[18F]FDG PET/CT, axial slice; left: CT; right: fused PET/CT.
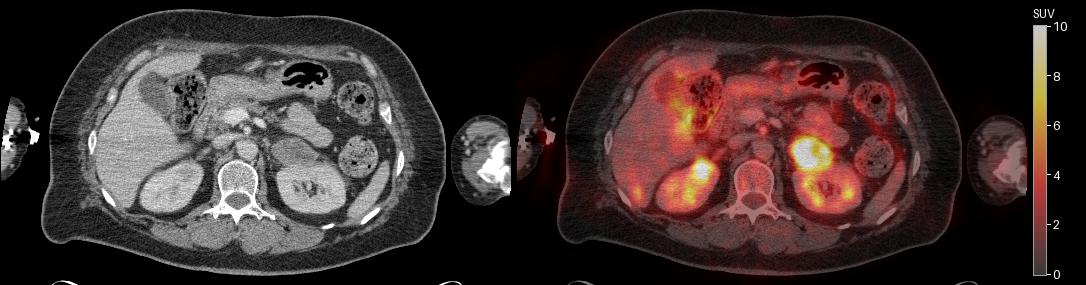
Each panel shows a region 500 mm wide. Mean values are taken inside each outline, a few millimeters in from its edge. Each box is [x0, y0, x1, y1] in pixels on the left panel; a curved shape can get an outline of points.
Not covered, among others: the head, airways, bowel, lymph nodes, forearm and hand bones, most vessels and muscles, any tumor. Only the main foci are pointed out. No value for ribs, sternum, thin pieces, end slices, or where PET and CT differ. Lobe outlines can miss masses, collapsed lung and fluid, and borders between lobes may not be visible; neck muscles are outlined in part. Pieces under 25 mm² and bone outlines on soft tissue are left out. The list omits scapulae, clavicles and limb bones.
Abdomen.
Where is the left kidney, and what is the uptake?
At [277, 164, 345, 213]; SUVmean 4.4, well above the liver.
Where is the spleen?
Outline 383,162 388,164 384,187 374,203 359,218 352,220 348,215 349,207 371,183.
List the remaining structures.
Left psoas: [261, 184, 265, 200]
Pancreas: outline 231,97 256,101 269,113 273,111 277,120 268,120 265,112 260,115 243,107 231,107 222,117 225,126 214,126 211,122 215,107
Vertebra: [209, 161, 273, 221]; SUVmean 2.8
Right ribs: [89, 131, 96, 152] and [103, 190, 113, 204]
Liver: [95, 53, 200, 207]; SUVmean 2.0 away from the focus
Inferior vena cava: [212, 133, 231, 147]
Right deep back muscles: [155, 217, 231, 246]; SUVmean 0.8
Left deep back muscles: [241, 219, 314, 252]; SUVmean 1.0
Left adrenal gland: [272, 145, 279, 158]
Stomach: [211, 59, 331, 100]; SUVmean 2.3; in or next to it: peak SUV 4.6 in this picture
Right psoas: [212, 190, 216, 198]
Portal and splenic vein: [223, 108, 248, 124] and [252, 117, 265, 127]; SUVmean 2.5, above the liver
Left ribs: [381, 108, 390, 121] and [397, 151, 404, 173] and [363, 208, 379, 223] and [323, 224, 333, 227]
Right kidney: [140, 161, 203, 210]; SUVmean 5.4, well above the liver
Aorta: [237, 141, 257, 160]; SUVmean 1.9, similar to the liver
Gallbladder: [138, 74, 171, 115]; no mean, as the focus overlaps it
On PET there is increased uptake at [273, 130, 318, 207] and [317, 178, 338, 206], in or next to the left kidney (brightest of these: peak above SUV 10, the top of the scale). Increased uptake in or close to the right kidney lies at [149, 154, 199, 206]; peak above SUV 10, the top of the scale.
Increased uptake at the edge of the gallbladder covers [151, 72, 182, 141] (peak SUV 8.7 in this picture). Focal uptake over the liver, at [117, 185, 125, 200]: peak SUV 6.0 in this picture.
There is also increased uptake at [188, 104, 202, 128] (peak SUV 5.6 in this picture).